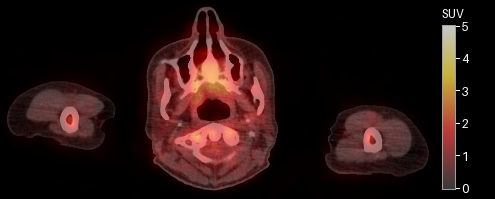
PET/CT with FDG, axial view; fused image.
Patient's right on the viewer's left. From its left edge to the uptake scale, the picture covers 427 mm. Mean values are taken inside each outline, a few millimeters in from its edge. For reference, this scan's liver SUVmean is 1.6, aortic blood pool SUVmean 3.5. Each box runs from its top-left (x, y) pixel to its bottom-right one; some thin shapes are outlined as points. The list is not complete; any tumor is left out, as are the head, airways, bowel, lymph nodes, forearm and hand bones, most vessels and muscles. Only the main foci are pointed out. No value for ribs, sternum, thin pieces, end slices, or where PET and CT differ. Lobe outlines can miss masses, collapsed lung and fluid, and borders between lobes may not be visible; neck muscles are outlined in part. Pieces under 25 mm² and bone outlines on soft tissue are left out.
Level of the upper cervical spine.
Structures:
- Left humerus: (364, 127) to (381, 151); SUVmean about 1.2
- Right humerus: (60, 106) to (78, 132); SUVmean about 1.5
- Cervical vertebrae (parts of two levels): outline (213, 123) (235, 130) (238, 142) (228, 143) (218, 128) (208, 129) (206, 142) (199, 147) (198, 153) (212, 162) (203, 162) (192, 148) (174, 142) and (210, 130) to (219, 140) and (248, 132) to (255, 137); SUVmean about 2.1
Focal uptake at the level of the upper neck, right of the midline, in front of the spine, at (194, 81) to (198, 91): peak SUV 2.8 in this picture. A focus of increased uptake lies at the level of the upper neck, over 4 cm in front of the spine, near the midline, at (205, 69) to (224, 90); peak SUV 2.7 in this picture.